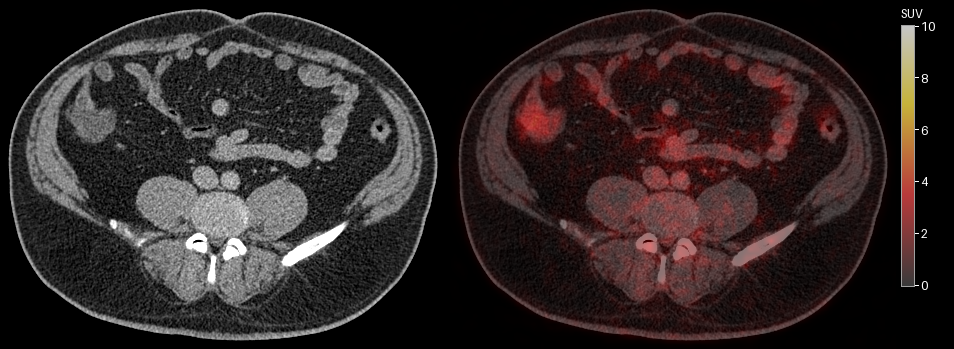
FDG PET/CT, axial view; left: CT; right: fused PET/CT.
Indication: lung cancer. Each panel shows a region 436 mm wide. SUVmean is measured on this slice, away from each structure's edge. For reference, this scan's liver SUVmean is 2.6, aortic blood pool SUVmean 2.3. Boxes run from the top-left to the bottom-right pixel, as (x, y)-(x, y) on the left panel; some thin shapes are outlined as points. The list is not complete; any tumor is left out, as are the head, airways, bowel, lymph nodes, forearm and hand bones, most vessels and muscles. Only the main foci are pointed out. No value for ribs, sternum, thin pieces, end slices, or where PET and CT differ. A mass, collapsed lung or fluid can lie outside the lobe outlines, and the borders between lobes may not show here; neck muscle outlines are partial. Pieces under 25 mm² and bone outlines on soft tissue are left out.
Level of the iliac crests.
| Structure | Location | Uptake |
|---|---|---|
| aorta | (220, 172)-(238, 188) | - |
| inferior vena cava | (193, 166)-(218, 188) | SUVmean 1.9, below the liver |
| left deep back muscles | (220, 252)-(279, 300) | SUVmean 1.0 |
| right deep back muscles | (148, 243)-(205, 297) | SUVmean 1.0 |
| left psoas | (250, 181)-(302, 235) | SUVmean 0.9 |
| right psoas | (139, 176)-(195, 228) | SUVmean 1.0 |
| left ilium | outline (345, 221) (346, 226) (326, 245) (292, 265) (282, 265) (283, 256) (288, 252) | SUVmean 1.2 |
| right ilium | (109, 220)-(133, 240) and (136, 240)-(142, 246) | - |
| vertebrae (parts of two levels) | (186, 233)-(205, 248) and (228, 238)-(245, 254) and (194, 243)-(205, 251) and (223, 247)-(238, 259) and (208, 256)-(215, 280) | - |